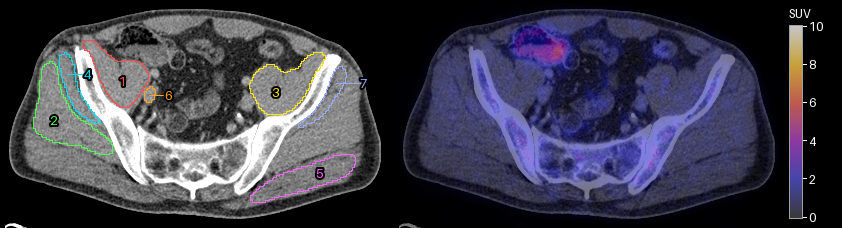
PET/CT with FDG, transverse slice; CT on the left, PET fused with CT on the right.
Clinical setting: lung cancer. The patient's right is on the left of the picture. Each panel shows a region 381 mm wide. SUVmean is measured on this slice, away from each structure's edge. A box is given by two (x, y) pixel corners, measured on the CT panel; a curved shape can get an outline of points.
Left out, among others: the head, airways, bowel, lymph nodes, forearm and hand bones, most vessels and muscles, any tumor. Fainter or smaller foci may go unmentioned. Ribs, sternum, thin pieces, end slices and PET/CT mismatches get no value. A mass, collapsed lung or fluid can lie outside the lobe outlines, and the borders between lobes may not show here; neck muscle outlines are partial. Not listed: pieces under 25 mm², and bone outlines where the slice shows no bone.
The slice passes through the pelvis.
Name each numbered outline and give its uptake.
1: right iliopsoas, SUVmean 0.9
2: right gluteus medius, SUVmean 0.8
3: left iliopsoas, SUVmean 0.9
4: right gluteus minimus, SUVmean 0.9
5: left gluteus maximus, SUVmean 0.6
6: right iliac vein
7: left gluteus minimus, SUVmean 0.9
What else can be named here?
Left iliac artery: (243, 77)-(249, 85)
Right iliac artery: (150, 69)-(158, 77)
Left iliac vein: (241, 92)-(254, 110)
Left deep back muscles: (203, 186)-(229, 202); SUVmean 0.7
Right deep back muscles: (153, 183)-(186, 199); SUVmean 0.7
Right gluteus maximus: outline (30, 134) (56, 148) (94, 158) (113, 171) (126, 175) (134, 181) (142, 196) (122, 196) (98, 185) (38, 167) (30, 160) (27, 151); SUVmean 0.6
Left gluteus medius: (275, 78)-(357, 165); SUVmean 0.8
Left ilium: outline (330, 54) (337, 55) (340, 60) (329, 77) (322, 99) (308, 116) (283, 135) (262, 176) (248, 190) (236, 193) (235, 185) (243, 177) (252, 153) (253, 129) (257, 129) (267, 117) (292, 111) (306, 96) (316, 72); SUVmean 1.9
Right ilium: outline (76, 48) (88, 52) (101, 90) (134, 124) (142, 182) (122, 165) (106, 124) (82, 96); SUVmean 2.0
Sacrum: (138, 129)-(254, 197); SUVmean 1.7
There is also increased uptake at (156, 44)-(169, 58) (peak SUV 5.4 in this picture), outside the named organs.